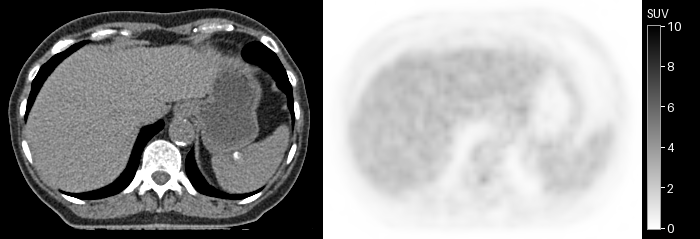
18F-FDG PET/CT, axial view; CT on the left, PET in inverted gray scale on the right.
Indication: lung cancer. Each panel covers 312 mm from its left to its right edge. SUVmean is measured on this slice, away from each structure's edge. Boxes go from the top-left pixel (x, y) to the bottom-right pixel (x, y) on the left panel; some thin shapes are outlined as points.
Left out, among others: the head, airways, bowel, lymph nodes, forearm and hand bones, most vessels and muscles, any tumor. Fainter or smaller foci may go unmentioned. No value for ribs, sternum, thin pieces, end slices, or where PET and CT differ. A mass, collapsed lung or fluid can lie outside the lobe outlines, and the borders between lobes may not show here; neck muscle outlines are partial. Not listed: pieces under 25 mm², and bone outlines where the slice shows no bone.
Lower chest and upper abdomen.
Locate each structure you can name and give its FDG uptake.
Outlined structures:
- Liver: (26, 44) to (225, 192); SUVmean 2.2
- Left lower lobe: outline (252, 42) (265, 45) (279, 59) (291, 87) (293, 114) (289, 96) (275, 76) (256, 60) (244, 57) (243, 48) and outline (190, 151) (197, 172) (210, 187) (224, 195) (245, 197) (217, 197) (204, 194) (193, 186) (186, 170) (186, 159); SUVmean 0.3, well below the liver
- Right lower lobe: outline (158, 122) (162, 122) (162, 126) (143, 145) (134, 175) (123, 189) (99, 198) (73, 195) (100, 190) (116, 181) (126, 170) (141, 131) and outline (75, 44) (82, 44) (52, 67) (35, 91) (26, 114) (32, 82) (40, 68) (53, 56)
- Spleen: (212, 124) to (289, 192); SUVmean 1.9, similar to the liver
- Stomach: (178, 59) to (262, 154); SUVmean 1.1, below the liver
- Aorta: (169, 119) to (194, 144); SUVmean 1.4, below the liver
- Inferior vena cava: (138, 110) to (148, 118)
- Left deep back muscles: (164, 195) to (225, 215); SUVmean 0.8
- Right deep back muscles: (97, 195) to (156, 215); SUVmean 0.8
- Vertebra: (140, 139) to (180, 197); SUVmean 1.5
- Right ribs: (53, 41) to (71, 52) and (29, 65) to (39, 80) and (20, 99) to (25, 114) and (23, 141) to (31, 161) and (124, 171) to (142, 192) and (63, 195) to (83, 203)
- Left ribs: (261, 36) to (277, 50) and (287, 70) to (294, 84) and (294, 102) to (299, 118) and (287, 144) to (296, 163) and (179, 173) to (196, 194) and (240, 193) to (260, 203)